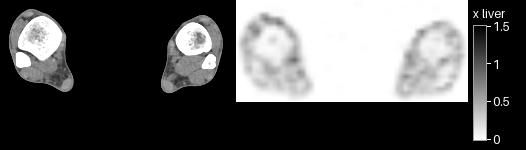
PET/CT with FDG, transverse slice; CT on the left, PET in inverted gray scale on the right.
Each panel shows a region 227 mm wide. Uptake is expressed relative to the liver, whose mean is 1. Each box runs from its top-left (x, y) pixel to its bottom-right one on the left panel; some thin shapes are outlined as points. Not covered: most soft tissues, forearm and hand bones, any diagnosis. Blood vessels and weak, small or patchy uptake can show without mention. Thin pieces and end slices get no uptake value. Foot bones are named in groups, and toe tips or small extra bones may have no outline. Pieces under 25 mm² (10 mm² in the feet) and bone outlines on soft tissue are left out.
Lower legs.
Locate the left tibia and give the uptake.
At (175, 22) to (211, 55); about 0.2 x liver.
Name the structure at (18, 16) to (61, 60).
Right tibia, about 0.2 x liver.
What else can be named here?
Right fibula: (16, 51) to (30, 67)
Left fibula: (202, 54) to (215, 68)